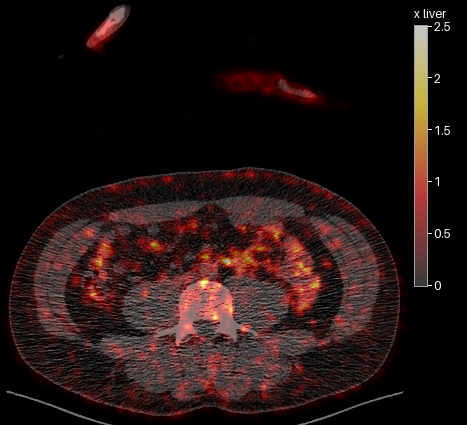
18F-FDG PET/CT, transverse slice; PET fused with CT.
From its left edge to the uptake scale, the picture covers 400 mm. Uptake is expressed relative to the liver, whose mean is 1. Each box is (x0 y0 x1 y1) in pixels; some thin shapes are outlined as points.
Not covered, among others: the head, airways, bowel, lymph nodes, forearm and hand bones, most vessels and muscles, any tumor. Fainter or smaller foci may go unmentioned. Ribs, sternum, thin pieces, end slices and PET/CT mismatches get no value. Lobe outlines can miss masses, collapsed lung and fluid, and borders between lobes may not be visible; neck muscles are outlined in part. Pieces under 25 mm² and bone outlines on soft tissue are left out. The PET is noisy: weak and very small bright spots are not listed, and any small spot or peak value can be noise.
Abdominal level.
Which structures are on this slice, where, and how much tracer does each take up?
[{"structure": "aorta", "location": "(199 260 218 278)", "uptake": "mean uptake 0.6 times the liver's"}, {"structure": "left deep back muscles", "location": "(215 339 285 394)", "uptake": "mean uptake 0.2 times the liver's"}, {"structure": "right deep back muscles", "location": "(129 342 205 396)", "uptake": "mean uptake 0.2 times the liver's"}, {"structure": "left psoas", "location": "(229 275 283 327)", "uptake": "mean uptake 0.1 times the liver's"}, {"structure": "right psoas", "location": "(126 278 179 328)", "uptake": "mean uptake 0.1 times the liver's"}, {"structure": "vertebra", "location": "outline 198,282 216,282 228,289 232,321 256,334 237,328 235,341 229,334 217,331 219,319 200,318 192,320 194,331 184,334 177,344 174,331 155,336 178,324 181,318 180,295 187,286", "uptake": "mean uptake 0.7 times the liver's"}]